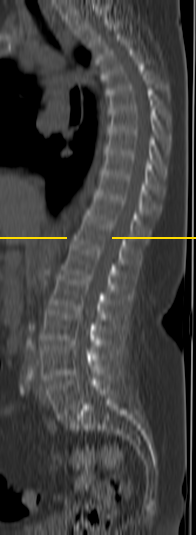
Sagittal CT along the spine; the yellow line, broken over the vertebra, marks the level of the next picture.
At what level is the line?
Level: T12.
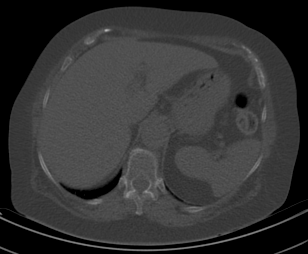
Transverse CT slice, bone window.
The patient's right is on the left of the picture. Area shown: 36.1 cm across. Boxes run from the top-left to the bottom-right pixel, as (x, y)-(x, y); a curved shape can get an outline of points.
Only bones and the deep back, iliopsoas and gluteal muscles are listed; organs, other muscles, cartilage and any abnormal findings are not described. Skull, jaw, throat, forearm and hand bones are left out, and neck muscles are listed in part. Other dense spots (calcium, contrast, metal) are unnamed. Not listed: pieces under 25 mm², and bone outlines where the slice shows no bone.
The part of T11 is at (126, 194)-(147, 214). The T12 vertebra is at (124, 152)-(158, 199). Left rib 8 at (257, 69)-(264, 87). Left rib 9 at (262, 107)-(265, 121). Left rib 10 at (247, 156)-(261, 176). Left rib 11 at (186, 207)-(203, 212). Left rib 12: (158, 181)-(165, 193). Right rib 8 at (61, 56)-(71, 70). Right rib 9 at (43, 90)-(49, 106). Right rib 10: (39, 153)-(54, 182). The right rib 11 is at (87, 200)-(101, 203). Right rib 12: (118, 178)-(124, 189). Left paraspinal muscles: (145, 200)-(187, 225). Right paraspinal muscles at (87, 197)-(133, 219).